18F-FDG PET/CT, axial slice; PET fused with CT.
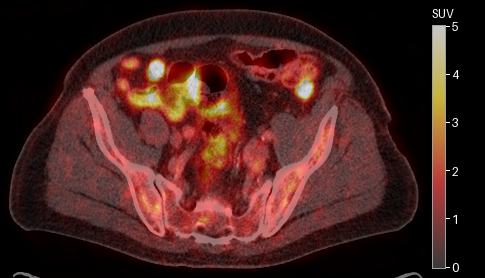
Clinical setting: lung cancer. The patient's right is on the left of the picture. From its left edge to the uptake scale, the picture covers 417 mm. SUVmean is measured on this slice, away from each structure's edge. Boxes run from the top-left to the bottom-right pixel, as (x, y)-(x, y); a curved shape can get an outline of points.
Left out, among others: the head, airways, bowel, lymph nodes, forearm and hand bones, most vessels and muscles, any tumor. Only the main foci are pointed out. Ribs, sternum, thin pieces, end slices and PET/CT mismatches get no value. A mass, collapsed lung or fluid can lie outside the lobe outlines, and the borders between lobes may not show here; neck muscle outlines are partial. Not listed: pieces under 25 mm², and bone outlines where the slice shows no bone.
Pelvic level.
Left iliac artery at (261, 130)-(271, 140). The right iliac artery is at (183, 126)-(193, 137). Left iliac vein at (255, 144)-(270, 160). Right iliac vein at (169, 132)-(182, 146). The left deep back muscles are at (232, 244)-(240, 249). Right deep back muscles: (178, 238)-(206, 248). The left gluteus maximus is at outline (368, 193) (377, 193) (377, 202) (367, 211) (312, 229) (285, 245) (269, 246) (275, 237) (301, 218), SUVmean about 0.7. Right gluteus maximus, outline (50, 184) (119, 212) (166, 241) (171, 248) (161, 249) (116, 229) (64, 213) (50, 203) (47, 196), SUVmean about 0.6. The left gluteus medius is at (301, 115)-(380, 209), SUVmean about 0.6. Right gluteus medius (49, 112)-(129, 205): SUVmean about 0.6. Left gluteus minimus, outline (341, 110) (356, 113) (347, 146) (340, 159) (314, 179) (312, 173) (328, 157) (334, 145) (335, 124), SUVmean about 0.8. The right gluteus minimus is at outline (78, 103) (85, 104) (94, 139) (117, 172) (95, 160) (84, 145) (74, 116), SUVmean about 0.7. Left iliopsoas (271, 93)-(333, 163): SUVmean about 0.6. The right iliopsoas is at (103, 97)-(166, 163), SUVmean about 0.7. The left ilium is at outline (334, 106) (336, 120) (327, 157) (303, 184) (282, 225) (270, 236) (263, 236) (266, 204) (278, 170) (304, 156) (317, 136) (321, 121), SUVmean about 1.7. The right ilium is at outline (84, 89) (93, 90) (102, 106) (114, 143) (130, 160) (154, 173) (153, 185) (159, 193) (162, 212) (162, 236) (143, 222) (135, 208) (126, 175) (98, 145) (94, 117) (89, 101) (84, 97), SUVmean about 1.6. Sacrum, (157, 177)-(270, 245), SUVmean about 1.5.
There is also increased uptake at (149, 61)-(163, 79), (296, 80)-(312, 97), (145, 91)-(157, 103) and (208, 102)-(225, 112) (brightest of these: peak over SUV 5, where the scale ends), outside the named organs. Uptake is also increased at (187, 73)-(198, 100) (peak over SUV 5, where the scale ends).